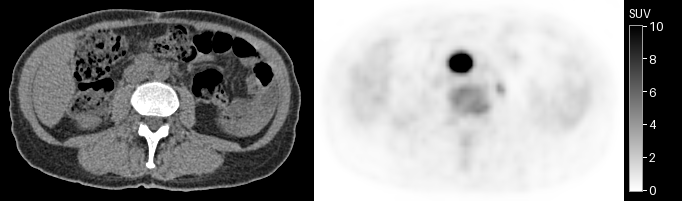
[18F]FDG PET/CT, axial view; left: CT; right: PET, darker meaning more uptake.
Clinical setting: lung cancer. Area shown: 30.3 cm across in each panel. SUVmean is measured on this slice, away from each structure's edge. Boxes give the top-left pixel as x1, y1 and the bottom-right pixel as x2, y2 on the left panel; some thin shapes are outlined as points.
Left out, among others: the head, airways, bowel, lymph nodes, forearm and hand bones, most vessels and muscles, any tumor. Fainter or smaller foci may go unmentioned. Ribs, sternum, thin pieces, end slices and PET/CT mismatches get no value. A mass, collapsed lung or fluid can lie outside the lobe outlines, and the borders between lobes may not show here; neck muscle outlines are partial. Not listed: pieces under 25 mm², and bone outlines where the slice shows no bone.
Abdomen.
| Structure | Location | Uptake |
|---|---|---|
| right kidney | x1=79 y1=117 x2=94 y2=127 | - |
| liver | x1=33 y1=36 x2=75 y2=126 | - |
| aorta | x1=153 y1=65 x2=169 y2=79 | - |
| inferior vena cava | x1=124 y1=65 x2=147 y2=81 | - |
| left deep back muscles | x1=158 y1=136 x2=218 y2=176 | SUVmean 0.7 |
| right deep back muscles | x1=81 y1=134 x2=144 y2=175 | SUVmean 0.6 |
| left psoas | x1=178 y1=88 x2=194 y2=126 | SUVmean 0.9 |
| right psoas | x1=110 y1=87 x2=131 y2=121 | SUVmean 1.1 |
| vertebra | x1=132 y1=82 x2=178 y2=116 and outline 141,125 153,134 159,128 167,127 166,135 161,136 155,145 152,167 147,166 150,151 147,139 139,135 | SUVmean 3.9 |
There is also increased uptake at x1=133 y1=50 x2=159 y2=74 (peak above SUV 10, the top of the scale).